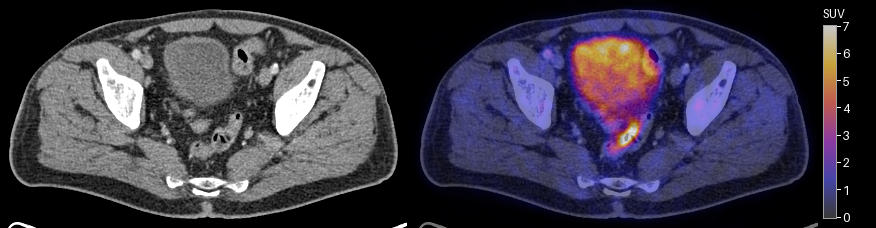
FDG PET/CT, transverse slice; left: CT; right: fused PET/CT.
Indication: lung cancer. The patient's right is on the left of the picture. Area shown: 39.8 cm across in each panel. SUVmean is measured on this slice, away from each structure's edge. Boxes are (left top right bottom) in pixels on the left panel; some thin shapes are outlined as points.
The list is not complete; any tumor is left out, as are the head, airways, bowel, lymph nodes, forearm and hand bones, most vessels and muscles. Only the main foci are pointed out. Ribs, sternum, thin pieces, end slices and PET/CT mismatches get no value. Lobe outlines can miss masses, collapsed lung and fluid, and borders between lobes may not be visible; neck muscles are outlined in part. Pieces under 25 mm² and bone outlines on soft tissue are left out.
The slice passes through the pelvis.
| Structure | Location | Uptake |
|---|---|---|
| urinary bladder | (164 38 232 101) | peak above SUV 7, the top of the scale |
| left external iliac artery | (271 62 277 74) | - |
| right external iliac or femoral artery | (132 48 140 58) | - |
| left external iliac vein | (258 67 271 84) | - |
| right external iliac or femoral vein | (140 53 153 67) | - |
| left gluteus maximus | (249 144 367 197) | SUVmean 0.5 |
| right gluteus maximus | (41 125 167 194) | SUVmean 0.6 |
| left gluteus medius | (289 82 373 149) | SUVmean 0.9 |
| right gluteus medius | (41 81 94 138) | SUVmean 0.8 |
| left gluteus minimus | outline 332,71 339,71 344,76 336,101 316,120 303,124 320,100 326,78 | SUVmean 1.0 |
| right gluteus minimus | (74 73 116 123) | SUVmean 0.9 |
| left iliopsoas | (275 47 336 92) | SUVmean 0.6 |
| right iliopsoas | (83 42 140 78) | SUVmean 0.8 |
| left ilium | (275 61 324 134) | SUVmean 1.5 |
| right ilium | (97 59 142 127) | SUVmean 1.4 |
| sacrum | (189 178 247 195) and (166 176 183 187) | SUVmean 0.9 |
Increased uptake in or close to the urinary bladder lies at (164 39 243 87), (173 84 182 98) and (189 104 195 108); highest among them: peak above SUV 7, the top of the scale.
Further areas of uptake in the abdomen or pelvis: (206 120 227 146); peak above SUV 7, the top of the scale.